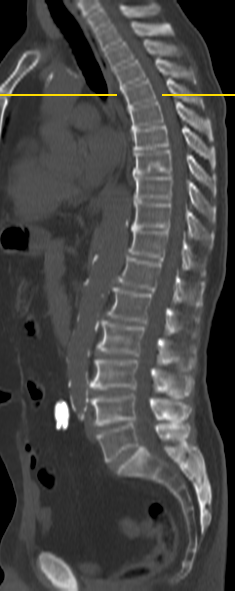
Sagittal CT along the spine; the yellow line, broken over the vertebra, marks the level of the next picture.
The slice is at T5.
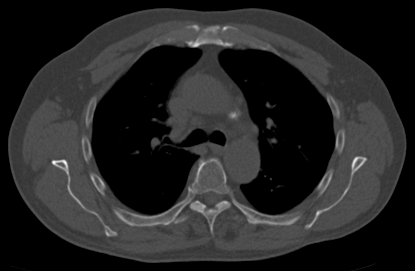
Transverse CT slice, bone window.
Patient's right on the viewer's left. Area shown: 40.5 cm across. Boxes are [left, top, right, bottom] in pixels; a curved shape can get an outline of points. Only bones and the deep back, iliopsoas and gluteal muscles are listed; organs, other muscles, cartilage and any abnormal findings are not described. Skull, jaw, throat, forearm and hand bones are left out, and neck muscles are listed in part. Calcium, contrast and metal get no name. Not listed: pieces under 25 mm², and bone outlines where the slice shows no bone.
On this slice:
T5 vertebra: [193, 158, 227, 193] and outline 225,201 230,205 216,215 212,223 212,231 205,215 190,207 192,203 197,208 204,206 205,209 216,209 217,206 223,205
Part of T6: [193, 201, 204, 207] and [176, 215, 186, 222] and [216, 201, 224, 205]
Left 2nd rib: [262, 44, 278, 54]
Left 3rd rib: [327, 95, 338, 117]
Left 4th rib: [336, 131, 344, 154]
Left 5th rib: [317, 171, 332, 197]
Left 6th rib: outline 231,191 236,201 260,214 296,214 298,217 290,224 250,222 231,201
Right 3rd rib: [85, 97, 95, 127]
Right 4th rib: [82, 137, 90, 162]
Right 5th rib: [91, 174, 104, 196]
Right 6th rib: outline 190,187 194,195 192,200 169,224 131,225 114,211 121,209 152,217 185,199
Sternum: [188, 26, 231, 46]
Left scapula: outline 356,156 362,156 366,160 353,174 346,193 337,203 322,212 309,227 305,227 318,210 331,205 343,193 350,179 352,160
Right scapula: outline 61,159 68,164 70,188 73,194 116,234 107,235 100,220 71,196 67,188 65,172 52,164 53,160
Left deep back muscles: [216, 214, 250, 237]
Right deep back muscles: [173, 215, 206, 237]